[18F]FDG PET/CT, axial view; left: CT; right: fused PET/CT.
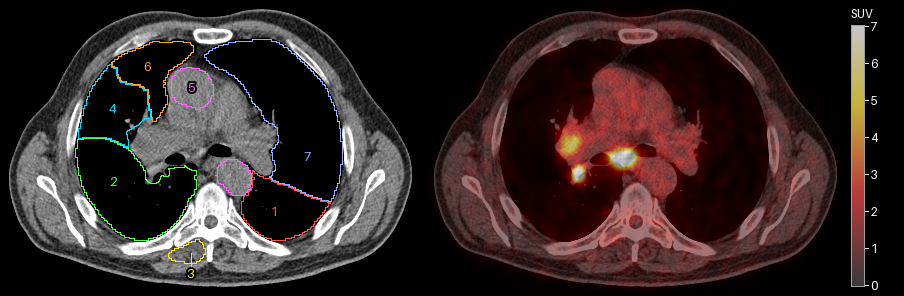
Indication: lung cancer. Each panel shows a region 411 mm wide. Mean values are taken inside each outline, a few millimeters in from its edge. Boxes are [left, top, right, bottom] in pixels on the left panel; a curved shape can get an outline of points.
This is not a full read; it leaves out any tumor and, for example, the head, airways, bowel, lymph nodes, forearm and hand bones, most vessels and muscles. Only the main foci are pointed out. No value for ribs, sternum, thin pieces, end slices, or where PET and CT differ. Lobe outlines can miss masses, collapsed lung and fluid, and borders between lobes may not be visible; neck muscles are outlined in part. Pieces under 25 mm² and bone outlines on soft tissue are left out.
Thoracic level.
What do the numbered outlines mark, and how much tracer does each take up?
1: left lower lobe, SUVmean 0.5
2: right lower lobe, SUVmean 0.5
3: right deep back muscles, SUVmean 0.8
4: right middle lobe, SUVmean 0.4
5: aorta, SUVmean 1.7
6: right upper lobe, SUVmean 0.4
7: left upper lobe, SUVmean 0.4
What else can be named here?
Pulmonary artery: outline 224,84 234,84 239,88 243,115 263,142 268,163 262,169 252,166 220,129 211,130 193,146 178,147 165,155 158,155 155,142 196,118 215,100; SUVmean 1.6
Left deep back muscles: [215, 241, 253, 264]; SUVmean 0.7
Left scapula: outline 377,170 383,172 383,180 366,195 358,216 335,243 339,230 356,215 364,197 366,182; SUVmean 0.8
Right scapula: outline 40,176 53,181 72,225 82,236 83,244 70,230 65,212 57,199 38,184 37,179; SUVmean 1.1
Sternum: [194, 29, 231, 43]
Vertebrae (parts of two levels): [205, 184, 218, 188] and [175, 192, 246, 246] and [207, 244, 212, 260]; SUVmean 1.3
Right ribs: [115, 37, 140, 53] and [67, 102, 80, 155] and [75, 195, 96, 227] and outline 190,204 193,218 173,239 170,247 142,254 124,252 123,245 147,242 166,233 182,218
Left ribs: [291, 44, 328, 83] and [343, 127, 353, 172] and outline 233,206 254,232 285,248 287,254 250,248 246,237 228,218 and [312, 208, 337, 238]
A focus of increased uptake lies in the chest, right of the midline, next to the right lower lobe, at [146, 164, 160, 183]; peak above SUV 7, the top of the scale. There is a focus of increased uptake in the chest, near the midline, next to the right lower lobe and the pulmonary artery (peak above SUV 7, the top of the scale), at [181, 147, 214, 170]. A focus of increased uptake lies in the chest, right of the midline, next to the right lower lobe and the pulmonary artery, at [135, 132, 155, 155]; peak SUV 5.8 in this picture.